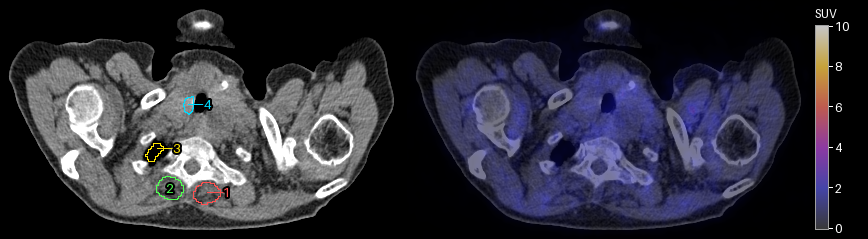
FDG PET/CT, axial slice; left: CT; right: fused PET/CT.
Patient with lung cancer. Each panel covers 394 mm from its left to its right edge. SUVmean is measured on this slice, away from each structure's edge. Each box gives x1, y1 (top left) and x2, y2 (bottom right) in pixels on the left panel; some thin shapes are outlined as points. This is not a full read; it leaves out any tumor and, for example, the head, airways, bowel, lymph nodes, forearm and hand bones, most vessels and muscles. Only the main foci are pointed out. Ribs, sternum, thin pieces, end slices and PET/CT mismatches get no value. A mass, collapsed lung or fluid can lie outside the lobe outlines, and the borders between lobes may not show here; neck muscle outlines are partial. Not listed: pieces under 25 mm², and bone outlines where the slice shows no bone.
Lower neck and top of the chest.
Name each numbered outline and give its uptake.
1: left deep back muscles, SUVmean 0.9
2: right deep back muscles, SUVmean 0.9
3: right upper lobe
4: right thyroid lobe
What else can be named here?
Left clavicle: x1=259 y1=107 x2=282 y2=168; SUVmean 0.6
Right clavicle: x1=142 y1=88 x2=165 y2=108; SUVmean 0.6
Left humerus: x1=304 y1=115 x2=352 y2=165; SUVmean 0.4
Right humerus: x1=66 y1=86 x2=102 y2=125; SUVmean 0.5
Left scapula: x1=282 y1=138 x2=313 y2=172 and x1=315 y1=179 x2=344 y2=198; SUVmean 0.6
Right scapula: x1=70 y1=123 x2=112 y2=155 and x1=61 y1=149 x2=81 y2=179; SUVmean 0.6
Vertebrae (parts of two levels): x1=178 y1=137 x2=212 y2=158 and outline 181,152 189,157 183,163 188,176 201,170 198,161 201,159 223,174 226,182 205,178 188,185 174,173 161,171 164,166 172,165; SUVmean 1.2
Right ribs: x1=141 y1=132 x2=155 y2=144 and x1=169 y1=145 x2=176 y2=157 and x1=133 y1=160 x2=147 y2=173
Left ribs: x1=236 y1=148 x2=250 y2=161 and outline 214,155 229,172 230,169 240,172 244,181 241,184 235,184 229,179 226,180 224,173 212,162